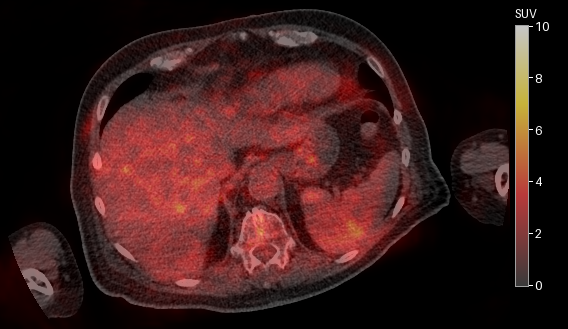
18F-FDG PET/CT, transverse slice; PET fused with CT.
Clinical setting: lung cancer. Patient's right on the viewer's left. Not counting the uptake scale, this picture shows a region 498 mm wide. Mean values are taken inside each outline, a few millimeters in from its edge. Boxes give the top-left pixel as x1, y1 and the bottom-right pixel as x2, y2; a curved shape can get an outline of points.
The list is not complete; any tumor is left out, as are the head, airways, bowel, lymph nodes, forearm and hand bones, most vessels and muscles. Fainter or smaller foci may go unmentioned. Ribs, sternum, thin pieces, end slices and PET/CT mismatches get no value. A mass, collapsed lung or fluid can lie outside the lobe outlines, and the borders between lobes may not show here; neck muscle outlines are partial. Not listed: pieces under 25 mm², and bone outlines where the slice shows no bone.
Lower chest and upper abdomen.
The liver is at x1=101 y1=94 x2=309 y2=276, SUVmean 2.6 outside the focus. The left lower lobe is at x1=369 y1=89 x2=392 y2=110. Right middle lobe at outline 138,74 148,75 144,87 119,104 104,121 105,111 119,86. Left upper lobe: x1=359 y1=65 x2=386 y2=88. Spleen, x1=301 y1=151 x2=398 y2=253, SUVmean 2.7. Stomach x1=270 y1=117 x2=338 y2=179: SUVmean 1.9; within 1 cm of its outline or inside it: peak SUV 4.7 in this picture. Myocardium: x1=307 y1=66 x2=338 y2=99. The right ventricle is at x1=249 y1=66 x2=308 y2=107, SUVmean 2.3. Aorta x1=249 y1=168 x2=278 y2=201: SUVmean 2.5. Inferior vena cava, x1=209 y1=154 x2=232 y2=179, SUVmean 2.9. The left deep back muscles are at x1=272 y1=259 x2=329 y2=285, SUVmean 1.0. Right deep back muscles, x1=204 y1=266 x2=261 y2=293, SUVmean 1.3. The left humerus is at x1=495 y1=164 x2=508 y2=196, SUVmean 1.1. Right humerus x1=23 y1=268 x2=52 y2=295: SUVmean 0.7. Vertebra x1=236 y1=208 x2=291 y2=271: SUVmean 2.7 outside the focus. The right ribs are at x1=98 y1=95 x2=108 y2=119 and x1=93 y1=152 x2=100 y2=167 and x1=95 y1=197 x2=103 y2=213 and x1=115 y1=243 x2=134 y2=259 and x1=232 y1=247 x2=237 y2=253 and x1=175 y1=280 x2=197 y2=285. Left ribs: x1=367 y1=55 x2=383 y2=76 and x1=393 y1=109 x2=400 y2=122 and x1=403 y1=148 x2=408 y2=165 and x1=393 y1=197 x2=403 y2=216 and x1=336 y1=249 x2=357 y2=262.
There is a focus of increased uptake in the spine (peak SUV 5.1 in this picture), at x1=256 y1=225 x2=264 y2=237. There is a focus of increased uptake in the liver (peak SUV 4.6 in this picture), at x1=193 y1=178 x2=204 y2=190.